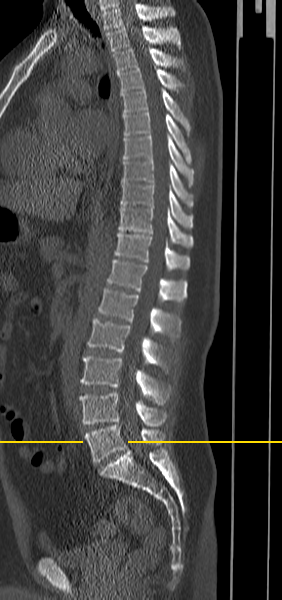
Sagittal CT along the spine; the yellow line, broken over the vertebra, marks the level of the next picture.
The line crosses the L5 vertebral body.
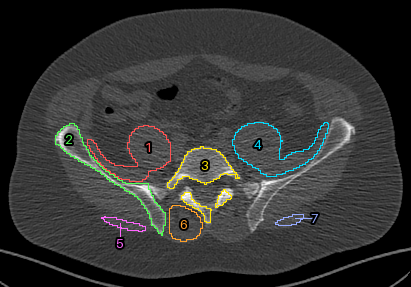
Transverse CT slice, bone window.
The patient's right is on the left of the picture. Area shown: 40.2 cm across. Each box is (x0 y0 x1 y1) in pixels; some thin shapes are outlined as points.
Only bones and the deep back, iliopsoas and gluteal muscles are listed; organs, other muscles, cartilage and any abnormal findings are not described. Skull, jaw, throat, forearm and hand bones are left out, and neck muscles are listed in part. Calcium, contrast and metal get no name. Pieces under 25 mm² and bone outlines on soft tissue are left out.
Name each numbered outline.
1: right iliopsoas muscle
2: right iliac bone
3: L5
4: left iliopsoas muscle
5: right gluteus maximus
6: right paraspinal muscles
7: left gluteus maximus
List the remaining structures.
Left iliac bone: outline 335,115 353,126 350,141 280,188 266,203 263,219 251,233 246,214 260,190 261,180 280,179 307,165 323,145
Sacrum: (241 182 259 198) and (149 185 168 199)
Left paraspinal muscles: (215 205 245 241)
Left gluteus medius: outline 344,146 348,148 347,162 339,181 325,196 297,210 269,215 269,206 275,197
Right gluteus medius: outline 63,155 133,197 142,206 145,216 121,215 84,198 67,178 61,165